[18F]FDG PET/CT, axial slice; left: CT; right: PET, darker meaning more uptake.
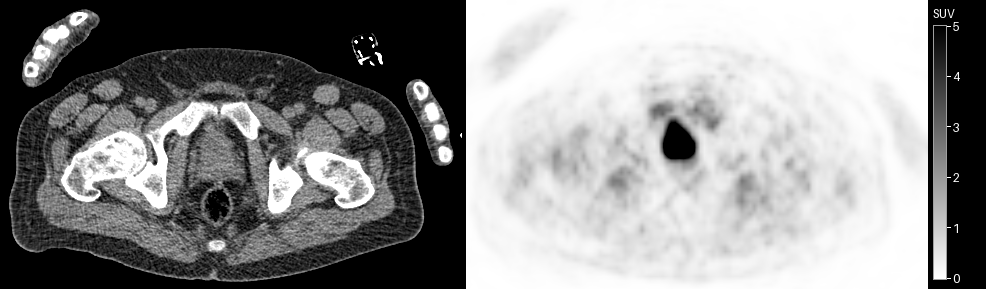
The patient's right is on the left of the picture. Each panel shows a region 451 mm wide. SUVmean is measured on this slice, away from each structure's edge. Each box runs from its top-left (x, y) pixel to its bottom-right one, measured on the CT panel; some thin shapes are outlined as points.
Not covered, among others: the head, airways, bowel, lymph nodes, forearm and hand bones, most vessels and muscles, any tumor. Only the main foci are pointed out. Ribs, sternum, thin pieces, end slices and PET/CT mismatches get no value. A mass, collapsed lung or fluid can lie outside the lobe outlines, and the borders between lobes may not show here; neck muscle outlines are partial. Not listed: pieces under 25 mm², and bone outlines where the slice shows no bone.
Pelvis.
On this slice:
- Bladder: (199, 121) to (232, 152); peak above the display maximum of SUV 5
- Left femoral artery: (294, 103) to (304, 113)
- Right femoral artery: (136, 97) to (144, 106)
- Left femoral vein: (282, 106) to (295, 117)
- Right femoral vein: (144, 98) to (157, 111)
- Left gluteus maximus: (236, 204) to (384, 260); mean SUV 0.7
- Right gluteus maximus: (45, 195) to (192, 260); mean SUV 0.6
- Left iliopsoas muscle: (304, 117) to (343, 148); mean SUV 0.8
- Right iliopsoas muscle: (99, 106) to (133, 128); mean SUV 0.5
- Left ischium: (268, 160) to (301, 213); mean SUV 1.7
- Left pubis: (221, 101) to (258, 139); mean SUV 2.1
- Right acetabulum, superior pubic ramus and ischium: outline (191, 101) (212, 104) (215, 113) (205, 114) (189, 134) (171, 130) (164, 135) (166, 205) (153, 207) (128, 185) (127, 178) (140, 174) (148, 164) (158, 162) (158, 154) (147, 134) (177, 117); mean SUV 1.7
- Coccyx or lowest sacrum: (208, 240) to (224, 250)
- Left femur: (296, 146) to (373, 207); mean SUV 0.8
- Right femur: (61, 131) to (146, 201); mean SUV 1.0